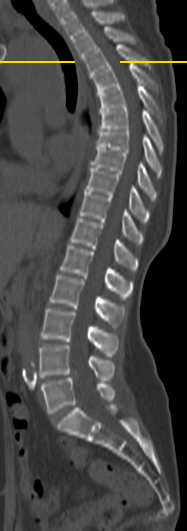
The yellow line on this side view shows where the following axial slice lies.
The slice is at T4.
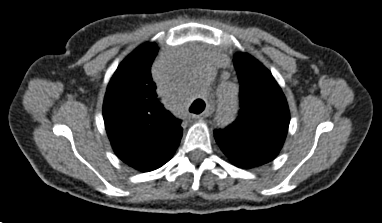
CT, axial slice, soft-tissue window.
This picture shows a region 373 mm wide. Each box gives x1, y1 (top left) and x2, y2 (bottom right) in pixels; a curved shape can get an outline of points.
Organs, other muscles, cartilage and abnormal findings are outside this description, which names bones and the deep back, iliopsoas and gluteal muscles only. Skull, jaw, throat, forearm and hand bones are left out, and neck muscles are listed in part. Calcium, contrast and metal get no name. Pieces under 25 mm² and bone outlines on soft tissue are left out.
| Structure | Location |
|---|---|
| T4 vertebra | x1=183 y1=123 x2=210 y2=152 and x1=188 y1=164 x2=210 y2=189 |
| part of T5 | x1=167 y1=158 x2=193 y2=180 and x1=213 y1=169 x2=226 y2=177 and x1=202 y1=158 x2=213 y2=166 |
| left 2nd rib | x1=271 y1=67 x2=284 y2=86 |
| left 3rd rib | x1=288 y1=118 x2=295 y2=134 |
| left 4th rib | x1=274 y1=155 x2=286 y2=169 |
| left 5th rib | outline 211,152 227,164 244,170 254,177 231,175 219,163 215,162 |
| right 2nd rib | x1=105 y1=61 x2=118 y2=83 |
| right 3rd rib | x1=96 y1=115 x2=104 y2=134 |
| right 4th rib | x1=106 y1=153 x2=118 y2=168 |
| right 5th rib | outline 179,151 181,151 179,161 164,175 142,181 131,180 137,175 152,172 163,166 |
| sternum | x1=168 y1=22 x2=222 y2=44 |
| left scapula | outline 326,121 332,124 331,129 318,137 312,154 291,176 289,183 292,187 275,193 263,192 279,184 309,153 318,125 |
| right scapula | outline 57,124 63,124 70,129 78,154 107,182 125,191 125,194 116,195 104,190 104,184 99,177 75,155 69,140 55,134 53,128 |
| left deep back muscles | x1=202 y1=172 x2=229 y2=191 |
| right deep back muscles | x1=165 y1=173 x2=192 y2=192 |